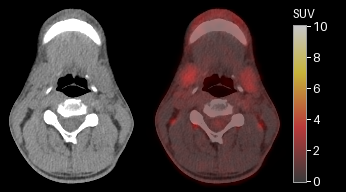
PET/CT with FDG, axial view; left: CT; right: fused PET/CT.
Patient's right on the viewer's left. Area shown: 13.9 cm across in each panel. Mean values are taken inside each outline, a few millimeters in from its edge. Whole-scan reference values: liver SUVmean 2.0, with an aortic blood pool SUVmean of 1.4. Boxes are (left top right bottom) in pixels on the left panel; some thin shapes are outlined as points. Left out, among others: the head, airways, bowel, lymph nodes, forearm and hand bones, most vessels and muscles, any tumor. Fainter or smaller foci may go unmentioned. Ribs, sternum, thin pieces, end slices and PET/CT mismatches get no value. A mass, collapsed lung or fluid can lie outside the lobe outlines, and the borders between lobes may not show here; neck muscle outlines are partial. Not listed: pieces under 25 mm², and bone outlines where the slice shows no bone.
Level of the middle cervical spine.
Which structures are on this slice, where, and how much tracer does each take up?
| Structure | Location |
|---|---|
| cervical vertebrae (parts of two levels) | (64 99 78 105) and (58 106 85 115) and (45 111 53 115) and (87 114 97 120) and outline 45,116 53,116 69,133 77,130 87,119 96,121 96,124 78,131 73,142 67,141 53,125 47,123 44,119 |
A focus of increased uptake lies at the level of the middle of the neck, right of the midline, in front of the spine, at (37 69 48 82); SUV up to 3.5 here.